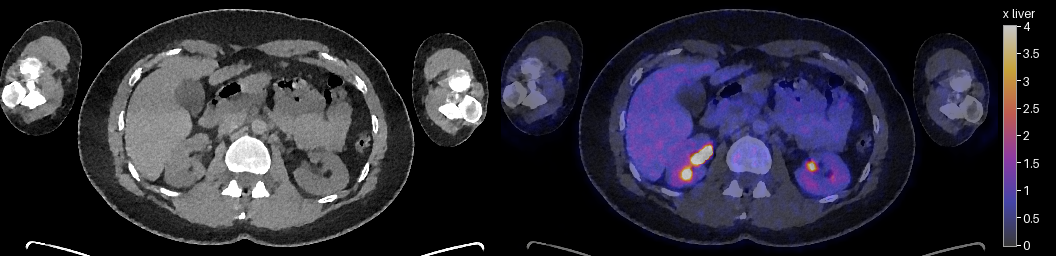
18F-FDG PET/CT, transverse slice; left: CT; right: fused PET/CT.
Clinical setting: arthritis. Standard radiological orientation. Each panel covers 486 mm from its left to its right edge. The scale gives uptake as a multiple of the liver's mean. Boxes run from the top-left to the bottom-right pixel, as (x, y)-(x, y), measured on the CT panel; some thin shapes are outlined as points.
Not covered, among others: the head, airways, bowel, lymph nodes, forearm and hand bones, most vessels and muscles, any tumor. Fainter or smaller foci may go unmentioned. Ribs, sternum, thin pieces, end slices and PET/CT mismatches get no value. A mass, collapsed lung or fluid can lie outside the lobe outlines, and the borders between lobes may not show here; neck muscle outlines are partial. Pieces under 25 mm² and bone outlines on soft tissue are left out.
Abdominal level.
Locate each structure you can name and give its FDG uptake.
[{"structure": "gallbladder", "location": "(175, 77)-(203, 111)", "uptake": "mean uptake 0.4 times the liver's"}, {"structure": "left kidney", "location": "(295, 152)-(349, 194)", "uptake": "mean uptake 1.1 times the liver's"}, {"structure": "right kidney", "location": "(166, 134)-(209, 186)", "uptake": "mean uptake 1.7 times the liver's"}, {"structure": "liver", "location": "(126, 57)-(243, 179)", "uptake": "mean uptake on this slice 1.0 times the whole liver's mean"}, {"structure": "pancreas", "location": "(219, 94)-(257, 114)", "uptake": "mean uptake 0.6 times the liver's"}, {"structure": "stomach", "location": "(230, 75)-(266, 91)"}, {"structure": "aorta", "location": "(252, 118)-(266, 133)"}, {"structure": "inferior vena cava", "location": "(219, 115)-(241, 133)", "uptake": "mean uptake 0.5 times the liver's"}, {"structure": "left deep back muscles", "location": "(252, 192)-(313, 228)", "uptake": "mean uptake 0.2 times the liver's"}, {"structure": "right deep back muscles", "location": "(177, 190)-(237, 225)", "uptake": "mean uptake 0.2 times the liver's"}, {"structure": "left psoas", "location": "(272, 147)-(287, 180)"}, {"structure": "right psoas", "location": "(209, 147)-(223, 178)", "uptake": "mean uptake 0.1 times the liver's"}, {"structure": "left humerus", "location": "(441, 104)-(461, 119)"}, {"structure": "right humerus", "location": "(21, 92)-(43, 107)"}, {"structure": "vertebrae (parts of two levels)", "location": "(226, 135)-(269, 176) and (221, 178)-(235, 196) and (256, 180)-(269, 197) and (230, 187)-(238, 196) and (253, 189)-(261, 196)", "uptake": "mean uptake 0.8 times the liver's"}, {"structure": "right ribs", "location": "(129, 69)-(140, 84) and (118, 112)-(123, 129) and (129, 164)-(139, 180) and (161, 189)-(177, 196)"}, {"structure": "left ribs", "location": "(357, 76)-(367, 92) and (372, 116)-(377, 132) and (358, 164)-(368, 181) and (318, 195)-(336, 201)"}]
Increased uptake in or close to the left kidney lies at (305, 161)-(316, 171); peak above 4 times the liver's mean, the top of the scale. Increased uptake in or close to the right kidney lies at (177, 144)-(211, 181); peak above 4 times the liver's mean, the top of the scale.